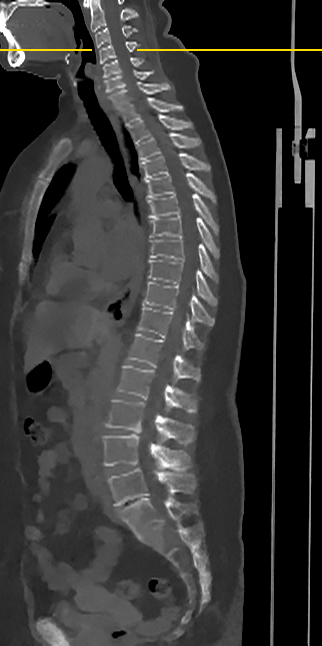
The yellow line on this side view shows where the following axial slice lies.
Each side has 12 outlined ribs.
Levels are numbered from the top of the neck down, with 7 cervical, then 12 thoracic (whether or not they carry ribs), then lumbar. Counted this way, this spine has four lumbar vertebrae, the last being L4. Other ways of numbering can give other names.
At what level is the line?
Level: C4.
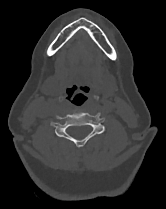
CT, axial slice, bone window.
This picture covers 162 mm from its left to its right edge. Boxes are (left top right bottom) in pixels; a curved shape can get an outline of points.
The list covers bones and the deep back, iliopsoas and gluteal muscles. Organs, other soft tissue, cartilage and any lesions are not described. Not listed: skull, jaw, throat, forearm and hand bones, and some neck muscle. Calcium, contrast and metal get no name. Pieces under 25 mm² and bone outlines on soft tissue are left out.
C4: (50 111 106 145).